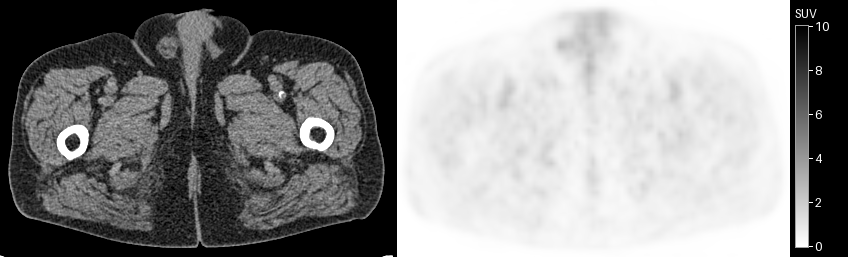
18F-FDG PET/CT, axial slice; CT on the left, PET in inverted gray scale on the right.
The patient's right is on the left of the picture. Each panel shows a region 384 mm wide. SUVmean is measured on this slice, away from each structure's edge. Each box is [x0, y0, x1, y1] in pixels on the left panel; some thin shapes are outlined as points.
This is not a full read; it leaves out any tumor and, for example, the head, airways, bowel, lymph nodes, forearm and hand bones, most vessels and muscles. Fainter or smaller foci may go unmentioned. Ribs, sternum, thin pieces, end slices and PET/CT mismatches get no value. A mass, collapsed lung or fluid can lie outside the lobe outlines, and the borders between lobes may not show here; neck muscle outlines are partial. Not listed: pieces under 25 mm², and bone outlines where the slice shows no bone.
Upper thighs.
Anatomy and uptake:
Left gluteus maximus: [244, 165, 350, 226]; SUVmean 0.7
Right gluteus maximus: [43, 176, 147, 227]; SUVmean 0.8
Left femur: [300, 117, 333, 150]; SUVmean 0.8
Right femur: [57, 124, 88, 159]; SUVmean 0.7